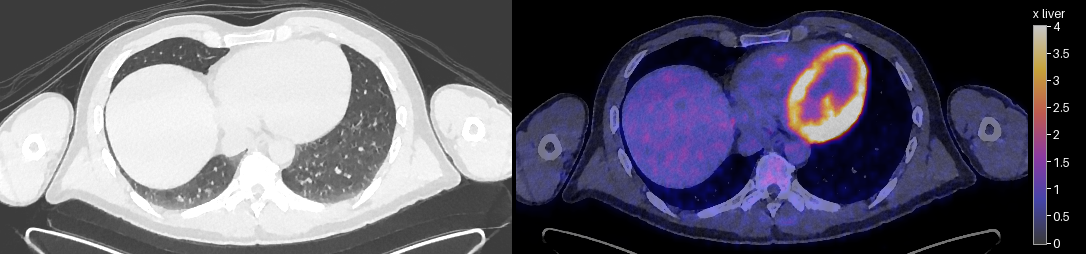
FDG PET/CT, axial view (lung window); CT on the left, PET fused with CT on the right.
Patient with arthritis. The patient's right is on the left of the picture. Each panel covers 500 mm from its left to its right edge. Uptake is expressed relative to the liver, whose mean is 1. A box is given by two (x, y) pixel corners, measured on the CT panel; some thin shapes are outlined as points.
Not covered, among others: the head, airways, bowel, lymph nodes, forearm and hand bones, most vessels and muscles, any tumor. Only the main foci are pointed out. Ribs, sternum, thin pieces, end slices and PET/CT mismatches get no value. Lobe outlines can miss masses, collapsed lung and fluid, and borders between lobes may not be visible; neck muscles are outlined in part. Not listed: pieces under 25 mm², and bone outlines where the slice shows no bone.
Level of the lung bases and upper abdomen.
Liver (106, 64)-(217, 187): here 1.0 times the whole liver's mean. The left lower lobe is at (282, 101)-(397, 203), mean uptake 0.3 times the liver's. Right lower lobe outline (241, 152) (243, 155) (225, 189) (211, 200) (188, 209) (166, 209) (150, 203) (130, 186) (118, 167) (136, 184) (165, 191) (191, 181) (215, 156) (229, 158): mean uptake 0.4 times the liver's. Right middle lobe (112, 36)-(228, 86): mean uptake 0.1 times the liver's. Left upper lobe, (342, 44)-(393, 106), mean uptake 0.2 times the liver's. Myocardium, outline (320, 42) (337, 46) (347, 59) (350, 68) (347, 105) (340, 118) (325, 132) (305, 139) (289, 138) (275, 132) (268, 124) (266, 106) (292, 63), above 4 times the liver's mean, the top of the scale. Right atrium, (217, 94)-(257, 130), mean uptake 0.7 times the liver's. Left ventricle (277, 50)-(342, 129): mean uptake 1.8 times the liver's. Right ventricle (217, 39)-(316, 113): mean uptake 0.8 times the liver's. The aorta is at (269, 139)-(294, 163), mean uptake 1.0 times the liver's. The inferior vena cava is at (221, 130)-(252, 155), mean uptake 0.8 times the liver's. Left deep back muscles (261, 205)-(316, 230): mean uptake 0.5 times the liver's. The right deep back muscles are at (203, 205)-(253, 232), mean uptake 0.5 times the liver's. Left humerus, (462, 116)-(484, 141), mean uptake 0.2 times the liver's. Right humerus (21, 133)-(45, 160): mean uptake 0.2 times the liver's. Sternum at (224, 30)-(273, 45). Vertebrae (parts of two levels), (224, 153)-(287, 210) and (252, 204)-(263, 217), mean uptake 1.1 times the liver's. Right ribs at (109, 50)-(130, 76) and (94, 106)-(102, 132) and (103, 150)-(114, 175) and outline (234, 180) (238, 182) (238, 187) (222, 206) (194, 216) (181, 215) (184, 211) (215, 199) and (131, 191)-(157, 215). Left ribs at (380, 62)-(394, 89) and (397, 106)-(405, 125) and (389, 137)-(400, 161) and (352, 177)-(380, 207) and outline (277, 180) (294, 194) (320, 203) (325, 208) (311, 210) (293, 207) (276, 188).